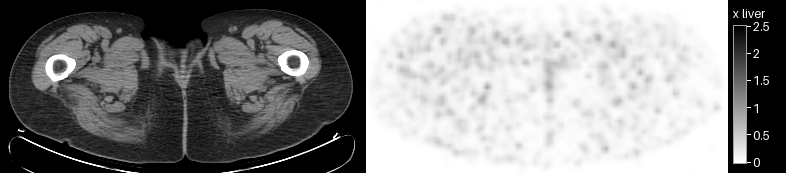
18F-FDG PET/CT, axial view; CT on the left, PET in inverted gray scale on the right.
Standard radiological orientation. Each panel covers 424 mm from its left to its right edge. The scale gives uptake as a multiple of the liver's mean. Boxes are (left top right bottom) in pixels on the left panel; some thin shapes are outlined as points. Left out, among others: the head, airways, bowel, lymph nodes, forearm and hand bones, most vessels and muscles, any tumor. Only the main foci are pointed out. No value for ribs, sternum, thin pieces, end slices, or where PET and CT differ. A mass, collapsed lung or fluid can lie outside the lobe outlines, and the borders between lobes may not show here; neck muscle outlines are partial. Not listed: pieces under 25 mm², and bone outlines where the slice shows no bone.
Level of the upper thighs, below the pelvic bones.
| Structure | Location | Uptake |
|---|---|---|
| left gluteus maximus | (254 85 295 128) | mean uptake 0.2 times the liver's |
| right gluteus maximus | (65 87 135 139) | mean uptake 0.2 times the liver's |
| left femur | (278 50 308 76) | mean uptake 0.1 times the liver's |
| right femur | (46 54 75 81) | mean uptake 0.3 times the liver's |